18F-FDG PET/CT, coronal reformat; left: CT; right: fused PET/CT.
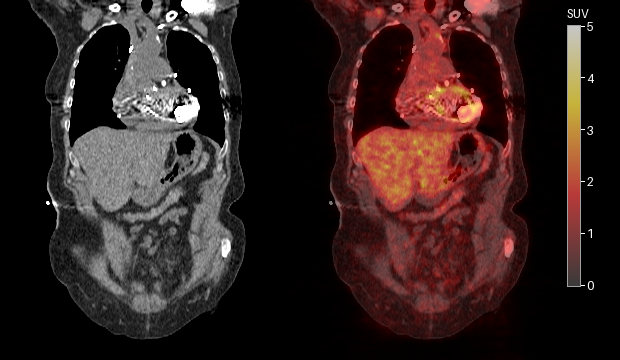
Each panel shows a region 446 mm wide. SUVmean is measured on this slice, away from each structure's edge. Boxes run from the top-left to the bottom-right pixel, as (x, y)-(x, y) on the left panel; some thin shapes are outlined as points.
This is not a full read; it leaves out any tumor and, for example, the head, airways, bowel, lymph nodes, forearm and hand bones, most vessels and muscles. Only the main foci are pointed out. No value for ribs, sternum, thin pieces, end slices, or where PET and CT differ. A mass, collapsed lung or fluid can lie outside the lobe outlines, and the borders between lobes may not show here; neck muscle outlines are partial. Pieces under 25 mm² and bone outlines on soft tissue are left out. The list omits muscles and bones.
The plane lies in the middle of the trunk.
[{"structure": "liver", "location": "(73, 126)-(180, 211)", "uptake": "SUVmean 2.2"}, {"structure": "left lower lobe", "location": "(194, 99)-(223, 145)", "uptake": "SUVmean 0.4, well below the liver"}, {"structure": "right lower lobe", "location": "outline (94, 111) (112, 112) (117, 121) (124, 126) (92, 126) (78, 134) (71, 143) (70, 127)", "uptake": "SUVmean 0.4, well below the liver"}, {"structure": "right middle lobe", "location": "(70, 77)-(119, 126)", "uptake": "SUVmean 0.3, well below the liver"}, {"structure": "left upper lobe", "location": "(167, 32)-(219, 106)", "uptake": "SUVmean 0.3, well below the liver"}, {"structure": "right upper lobe", "location": "(75, 24)-(129, 81)", "uptake": "SUVmean 0.3, well below the liver"}, {"structure": "stomach", "location": "outline (181, 131) (190, 131) (199, 137) (201, 147) (194, 168) (167, 185) (156, 200) (150, 203) (141, 203) (134, 200) (134, 195) (137, 194) (139, 189) (145, 189) (150, 186) (161, 172) (171, 166) (175, 158) (172, 139)", "uptake": "SUVmean 1.2, below the liver"}, {"structure": "left thyroid lobe", "location": "(149, 0)-(160, 18)", "uptake": "SUVmean 1.2, below the liver"}, {"structure": "right thyroid lobe", "location": "(134, 0)-(142, 16)"}, {"structure": "myocardium", "location": "outline (161, 84) (176, 84) (185, 90) (187, 96) (196, 97) (199, 103) (199, 111) (192, 121) (182, 125) (168, 125) (167, 123) (160, 123) (153, 117) (149, 101) (163, 112) (169, 120) (174, 120) (175, 122) (185, 122) (193, 113) (193, 103) (186, 95) (181, 95) (174, 89) (159, 91) (158, 88)", "uptake": "SUVmean 2.3, similar to the liver"}, {"structure": "right atrium", "location": "(113, 79)-(145, 125)", "uptake": "SUVmean 1.6, below the liver"}, {"structure": "left ventricle", "location": "(150, 90)-(192, 121)", "uptake": "SUVmean 1.9, similar to the liver"}, {"structure": "right ventricle", "location": "(137, 105)-(164, 128)", "uptake": "SUVmean 1.4, below the liver"}, {"structure": "aorta", "location": "(132, 37)-(159, 89)", "uptake": "SUVmean 1.5, below the liver"}, {"structure": "pulmonary artery", "location": "(148, 58)-(168, 80)", "uptake": "SUVmean 1.5, below the liver"}]